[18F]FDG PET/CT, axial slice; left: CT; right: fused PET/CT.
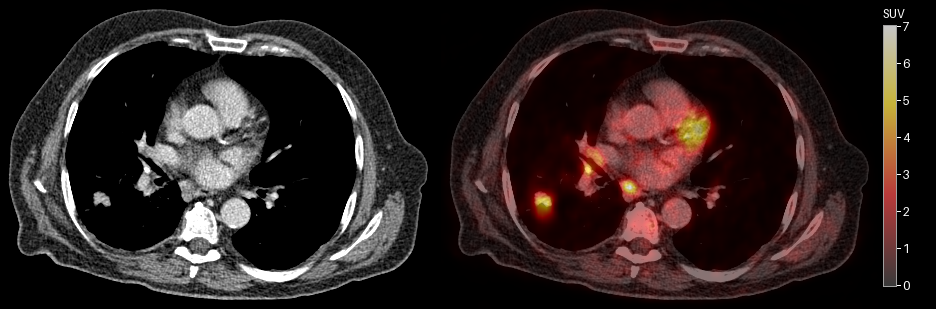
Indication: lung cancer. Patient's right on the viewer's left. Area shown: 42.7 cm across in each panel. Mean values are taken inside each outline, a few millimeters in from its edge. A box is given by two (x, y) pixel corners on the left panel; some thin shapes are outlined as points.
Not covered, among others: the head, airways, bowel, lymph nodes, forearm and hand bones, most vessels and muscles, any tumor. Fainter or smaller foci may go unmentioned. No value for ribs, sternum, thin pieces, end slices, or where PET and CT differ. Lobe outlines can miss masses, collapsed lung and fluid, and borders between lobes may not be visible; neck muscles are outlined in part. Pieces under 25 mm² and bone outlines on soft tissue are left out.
The slice passes through the chest.
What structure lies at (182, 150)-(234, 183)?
Left atrium, mean SUV 1.7.
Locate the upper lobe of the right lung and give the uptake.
At (99, 44)-(215, 84); mean SUV 0.3.
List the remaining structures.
Left scapula: outline (378, 214) (381, 215) (379, 223) (370, 235) (359, 241) (345, 254) (331, 258) (352, 245)
Middle lobe of the right lung: (67, 73)-(174, 174); mean SUV 0.4
Upper lobe of the left lung: (224, 56)-(354, 186); mean SUV 0.3
Right atrium: (164, 93)-(186, 129); mean SUV 1.1
Aorta: (182, 104)-(220, 138) and (221, 198)-(250, 227); mean SUV 1.5
Left paraspinal muscles: (201, 262)-(243, 284); mean SUV 0.8
Lower lobe of the right lung: (68, 165)-(186, 249); mean SUV 0.5
Right scapula: (35, 181)-(44, 191)
Left ribs: (338, 84)-(355, 118) and (356, 136)-(361, 169) and (341, 193)-(355, 232) and (240, 264)-(304, 280)
Right ventricular outflow tract where it becomes the main pulmonary artery: (207, 79)-(249, 126); mean SUV 1.4
Lower lobe of the left lung: (233, 156)-(355, 269); mean SUV 0.3
Sternum: (208, 36)-(247, 51)
Right ribs: (88, 54)-(115, 78) and (64, 102)-(77, 135) and outline (62, 171) (66, 171) (69, 179) (73, 217) (87, 240) (71, 218) (65, 203)
Right paraspinal muscles: (147, 256)-(187, 277); mean SUV 0.9
Vertebrae (parts of two levels): (184, 206)-(215, 243) and (175, 247)-(220, 263) and (190, 265)-(197, 277); mean SUV 2.1
A focus of increased uptake lies in the chest, near the midline, next to the lower lobe of the right lung, at (181, 182)-(196, 194); peak above the display maximum of SUV 7. There is a focus of increased uptake in the right lung field, in or next to the lower lobe of the right lung (SUV up to 5.6 here), at (94, 194)-(111, 215). Focal uptake in the chest, right of the midline, next to the middle lobe of the right lung, at (142, 149)-(162, 177): SUV up to 4.8 here.